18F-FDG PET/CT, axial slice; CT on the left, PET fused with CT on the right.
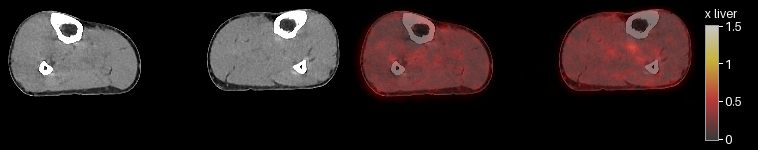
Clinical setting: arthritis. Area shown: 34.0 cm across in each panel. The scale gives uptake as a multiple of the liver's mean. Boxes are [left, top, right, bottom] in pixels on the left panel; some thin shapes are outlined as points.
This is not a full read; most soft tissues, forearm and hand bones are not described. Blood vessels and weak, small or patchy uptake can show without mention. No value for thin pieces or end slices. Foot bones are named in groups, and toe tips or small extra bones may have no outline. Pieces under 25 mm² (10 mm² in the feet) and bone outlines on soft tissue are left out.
The slice passes through the lower legs.
Left fibula at [294, 59, 306, 72]. Right fibula at [39, 61, 52, 74]. Left tibia, [274, 10, 307, 39], about 0.1 x liver. Right tibia, [50, 12, 83, 43], about 0.1 x liver.